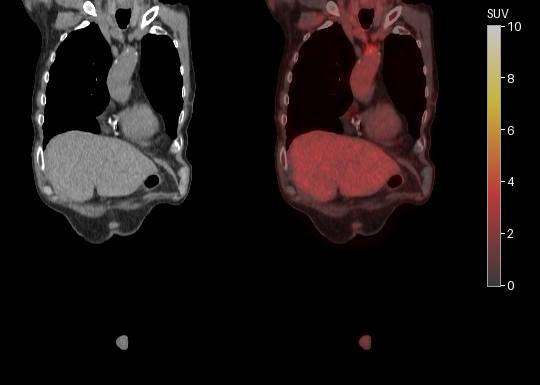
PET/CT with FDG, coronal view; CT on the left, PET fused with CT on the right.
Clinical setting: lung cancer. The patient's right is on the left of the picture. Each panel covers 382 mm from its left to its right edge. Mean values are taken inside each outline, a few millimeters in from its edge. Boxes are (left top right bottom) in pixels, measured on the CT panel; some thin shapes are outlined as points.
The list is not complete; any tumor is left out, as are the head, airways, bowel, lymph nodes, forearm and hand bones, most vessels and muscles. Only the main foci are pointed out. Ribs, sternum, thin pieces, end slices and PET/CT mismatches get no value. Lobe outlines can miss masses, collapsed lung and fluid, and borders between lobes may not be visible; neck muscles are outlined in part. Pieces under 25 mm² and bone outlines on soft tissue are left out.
The plane lies in the front part of the trunk.
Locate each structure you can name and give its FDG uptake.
| Structure | Location | Uptake |
|---|---|---|
| liver | (45 130 155 201) | SUVmean about 2.5 |
| right lower lobe | (44 135 49 145) | - |
| right middle lobe | (43 84 107 136) | SUVmean about 0.3, well below the liver |
| left upper lobe | (140 35 181 138) | SUVmean about 0.3, well below the liver |
| right upper lobe | (48 23 111 103) | SUVmean about 0.4, well below the liver |
| stomach | (142 174 160 189) | SUVmean about 0.9, well below the liver |
| left thyroid lobe | (130 0 138 25) | SUVmean about 1.5, below the liver |
| right thyroid lobe | (109 2 115 17) | - |
| right atrium | (97 102 111 120) | - |
| right ventricle | (114 102 159 141) | SUVmean about 1.4, below the liver |
| aorta | (107 51 136 101) | SUVmean about 2.1, below the liver |
| left clavicle | (141 7 157 27) | SUVmean about 1.1 |
| right clavicle | (83 2 94 15) | SUVmean about 1.0 |
| right ribs | (75 21 88 29) and (60 33 66 41) and (51 53 54 62) and (45 72 48 82) and (41 95 45 104) and (39 116 42 126) and (37 148 42 168) | - |
| left ribs | (150 26 165 34) and (173 40 177 46) and (180 67 182 75) and (182 88 184 97) and (178 111 182 122) and (175 139 181 145) | - |